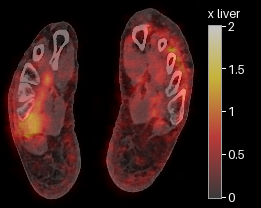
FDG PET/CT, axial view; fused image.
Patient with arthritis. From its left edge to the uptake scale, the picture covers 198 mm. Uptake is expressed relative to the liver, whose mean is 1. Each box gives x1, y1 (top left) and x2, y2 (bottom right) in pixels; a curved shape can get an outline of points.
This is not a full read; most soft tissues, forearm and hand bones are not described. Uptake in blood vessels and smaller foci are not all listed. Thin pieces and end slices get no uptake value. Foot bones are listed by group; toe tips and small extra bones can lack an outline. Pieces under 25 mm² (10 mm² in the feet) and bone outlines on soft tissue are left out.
Ankle or foot level.
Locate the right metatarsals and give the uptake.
At x1=16 y1=43 x2=44 y2=113 and x1=50 y1=26 x2=68 y2=70; about 0.2 x liver.
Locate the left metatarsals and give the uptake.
At x1=166 y1=51 x2=185 y2=122 and x1=132 y1=22 x2=147 y2=48 and x1=159 y1=36 x2=167 y2=50; about 0.4 x liver outside the focus.
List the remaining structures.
Right tarsal bones: x1=19 y1=103 x2=32 y2=118
There is a focus of increased uptake in the left ankle or foot, next to the left metatarsals (up to 1.2 x liver), at x1=166 y1=44 x2=184 y2=74. Focal uptake in the right ankle or foot, next to the right tarsal bones, at x1=17 y1=92 x2=44 y2=138: up to 1.2 x liver. There is a focus of increased uptake at the edge of the left metatarsals (up to 0.9 x liver), at x1=181 y1=86 x2=186 y2=99. A blood vessel, other physiologic uptake, inflammation or a lesion can look like this.